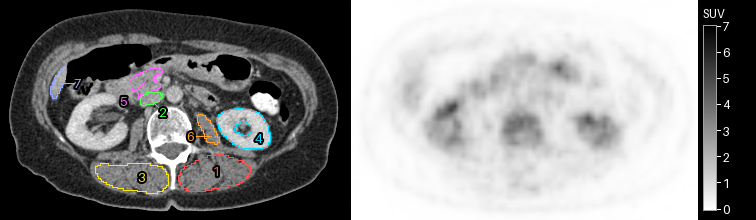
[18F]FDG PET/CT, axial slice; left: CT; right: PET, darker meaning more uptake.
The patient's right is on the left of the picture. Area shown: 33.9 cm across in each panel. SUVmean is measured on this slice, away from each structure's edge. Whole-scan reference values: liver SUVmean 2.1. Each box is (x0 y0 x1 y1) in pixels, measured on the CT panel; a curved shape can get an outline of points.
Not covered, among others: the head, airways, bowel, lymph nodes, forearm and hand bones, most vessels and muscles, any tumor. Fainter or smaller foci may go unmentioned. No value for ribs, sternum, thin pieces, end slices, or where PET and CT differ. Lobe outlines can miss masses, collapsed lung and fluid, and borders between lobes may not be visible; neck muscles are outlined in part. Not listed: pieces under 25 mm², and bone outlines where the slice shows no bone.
Abdominal level.
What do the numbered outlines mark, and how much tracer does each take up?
1: left paraspinal muscles, mean SUV 0.7
2: IVC
3: right paraspinal muscles, mean SUV 0.7
4: left kidney, mean SUV 2.5, above the liver
5: pancreas, mean SUV 2.1, similar to the liver
6: left psoas muscle, mean SUV 0.7
7: liver
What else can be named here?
Right kidney: (66 92 126 148); mean SUV 2.0, similar to the liver
Stomach with its contents: (167 52 253 90); mean SUV 1.6; in or next to it: SUV up to 4.5 here
Aorta: (166 86 182 102); mean SUV 1.1, below the liver
Right psoas muscle: (131 119 142 147)
Vertebra: (147 106 191 147) and outline 189,146 193,146 197,151 191,151 186,155 185,161 178,162 174,166 174,187 171,188 171,166 157,161 151,154 154,151 166,159 174,160; mean SUV 3.1
Increased uptake in or close to the left kidney lies at (234 117 241 123); SUV up to 4.7 here. On PET there is increased uptake at (91 103 105 114), in or next to the right kidney (SUV up to 5.2 here).